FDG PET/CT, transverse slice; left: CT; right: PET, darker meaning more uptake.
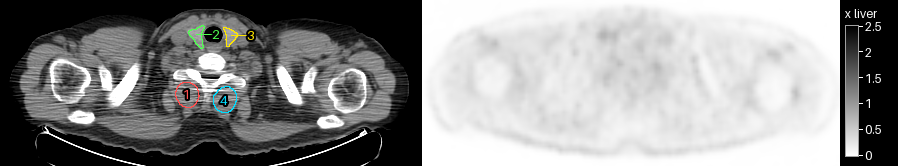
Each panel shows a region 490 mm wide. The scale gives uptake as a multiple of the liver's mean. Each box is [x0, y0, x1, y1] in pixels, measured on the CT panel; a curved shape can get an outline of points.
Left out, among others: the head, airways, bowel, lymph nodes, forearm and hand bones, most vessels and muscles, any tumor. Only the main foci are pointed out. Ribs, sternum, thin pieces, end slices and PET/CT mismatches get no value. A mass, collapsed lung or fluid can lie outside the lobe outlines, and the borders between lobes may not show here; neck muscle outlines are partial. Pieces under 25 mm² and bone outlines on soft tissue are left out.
Level of the lower cervical spine.
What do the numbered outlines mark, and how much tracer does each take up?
1: right deep back muscles (part), mean uptake 0.3 times the liver's
2: right thyroid lobe
3: left thyroid lobe
4: left deep back muscles (part), mean uptake 0.3 times the liver's
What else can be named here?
Left clavicle: [279, 67, 304, 104]; mean uptake 0.1 times the liver's
Right clavicle: [105, 66, 136, 105]; mean uptake 0.2 times the liver's
Left humerus: [328, 68, 366, 112]; mean uptake 0.1 times the liver's
Right humerus: [50, 58, 89, 102]; mean uptake 0.1 times the liver's
Left scapula: [318, 113, 342, 127] and [300, 70, 316, 95]; mean uptake 0.1 times the liver's
Right scapula: [69, 110, 93, 123] and [99, 68, 113, 92]; mean uptake 0.2 times the liver's
Vertebrae (parts of two levels): [198, 53, 224, 69] and [174, 69, 199, 79] and [220, 74, 244, 87] and outline 190,75 200,77 208,84 216,82 219,79 228,79 218,84 209,93 207,99 204,96 201,85